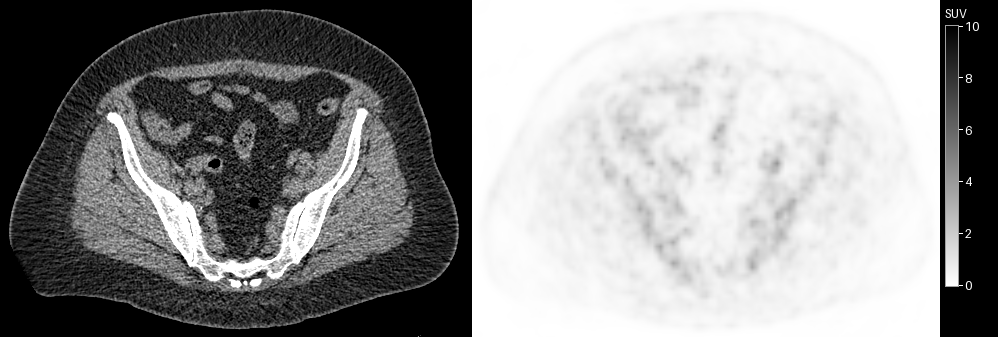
[18F]FDG PET/CT, transverse slice; CT on the left, PET in inverted gray scale on the right.
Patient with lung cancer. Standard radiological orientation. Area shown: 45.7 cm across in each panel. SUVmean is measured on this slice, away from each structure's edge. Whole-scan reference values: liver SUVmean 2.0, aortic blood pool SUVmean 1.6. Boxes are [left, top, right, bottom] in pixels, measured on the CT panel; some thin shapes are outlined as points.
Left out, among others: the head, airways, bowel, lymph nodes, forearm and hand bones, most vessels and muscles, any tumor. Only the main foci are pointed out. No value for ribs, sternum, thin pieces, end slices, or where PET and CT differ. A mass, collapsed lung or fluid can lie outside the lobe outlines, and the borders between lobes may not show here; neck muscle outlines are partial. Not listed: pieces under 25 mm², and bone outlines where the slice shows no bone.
Pelvis.
Outlined structures:
- Left iliac artery: [300, 154, 311, 164]
- Right iliac artery: [185, 178, 192, 190]
- Left iliac vein: [287, 177, 303, 194]; SUVmean 1.6, below the liver
- Right iliac vein: [193, 181, 204, 192]
- Left gluteus maximus: outline 399,218 407,220 407,231 393,245 310,279 295,277 323,253; SUVmean 0.5
- Right gluteus maximus: outline 75,207 82,207 97,220 128,237 181,261 193,273 193,285 118,259 89,245 75,228 72,219; SUVmean 0.5
- Left gluteus medius: [328, 129, 404, 239]; SUVmean 0.7
- Right gluteus medius: outline 92,136 104,140 108,168 114,182 146,215 161,224 164,239 152,239 111,222 80,203 78,167; SUVmean 0.8
- Left gluteus minimus: outline 366,121 378,129 367,166 361,179 340,194 356,168 360,130; SUVmean 0.6
- Right gluteus minimus: outline 108,127 116,135 128,174 150,201 150,209 118,182 106,146 105,130; SUVmean 0.8
- Left iliopsoas: [297, 110, 355, 189]; SUVmean 1.0
- Right iliopsoas: [132, 130, 181, 189]; SUVmean 0.8
- Left ilium: outline 359,109 367,112 359,130 355,168 331,198 318,236 297,262 294,235 302,214 300,204 309,193 327,183 342,165 356,129; SUVmean 2.0
- Right ilium: outline 109,113 121,116 142,169 184,204 193,240 190,262 172,242 151,198 129,174 120,133 108,119; SUVmean 1.9
- Sacrum: outline 297,204 301,212 291,237 296,262 289,263 281,276 272,279 267,269 260,269 256,274 261,282 254,286 250,283 247,293 244,288 231,285 231,275 227,271 218,280 209,280 198,266 192,265 194,235 189,207 198,221 201,243 207,256 217,263 234,261 244,264 257,258 271,260 279,254 286,220; SUVmean 1.7